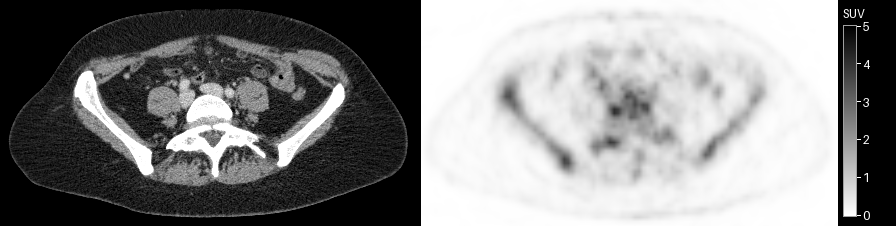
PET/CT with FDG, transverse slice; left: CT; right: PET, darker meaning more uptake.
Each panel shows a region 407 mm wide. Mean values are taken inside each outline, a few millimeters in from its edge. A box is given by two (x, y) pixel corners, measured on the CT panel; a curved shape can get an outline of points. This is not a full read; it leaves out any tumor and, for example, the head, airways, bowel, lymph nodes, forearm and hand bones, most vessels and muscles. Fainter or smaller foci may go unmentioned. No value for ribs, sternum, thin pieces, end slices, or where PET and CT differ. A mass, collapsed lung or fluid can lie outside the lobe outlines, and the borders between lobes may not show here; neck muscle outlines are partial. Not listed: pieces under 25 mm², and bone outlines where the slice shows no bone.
Lower abdomen, at the iliac crests.
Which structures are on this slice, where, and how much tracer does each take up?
Anatomy and uptake:
- Left iliac artery: (226, 86)-(234, 97)
- Right iliac artery: (179, 78)-(189, 90)
- Left iliac vein: (199, 83)-(223, 96)
- Right iliac vein: (179, 91)-(194, 107)
- Left paraspinal muscles: (221, 154)-(271, 182); mean SUV 0.7
- Right paraspinal muscles: (156, 155)-(209, 184); mean SUV 0.7
- Left gluteus medius: outline (330, 118) (334, 118) (331, 130) (322, 139) (306, 147) (307, 140)
- Right gluteus medius: outline (76, 108) (94, 115) (128, 149) (131, 156) (119, 153) (85, 127) (76, 116); mean SUV 0.7
- Left psoas muscle: (236, 81)-(266, 113); mean SUV 0.7
- Right psoas muscle: (149, 88)-(178, 117); mean SUV 0.7
- Right iliacus muscle: (110, 112)-(138, 137)
- Left iliac bone: outline (336, 85) (343, 88) (342, 102) (295, 149) (288, 164) (278, 165) (279, 145) (297, 134) (323, 110); mean SUV 2.2
- Right iliac bone: outline (85, 71) (92, 72) (98, 102) (104, 113) (121, 131) (151, 152) (151, 173) (144, 174) (139, 170) (127, 146) (75, 96) (76, 83); mean SUV 2.5
- Sacrum: outline (221, 123) (251, 132) (254, 140) (251, 145) (226, 145) (215, 169) (212, 157) (201, 148) (173, 150) (167, 145) (176, 135) (203, 125) (211, 128) (199, 131) (198, 136) (205, 138) (214, 148) (226, 133) (213, 127); mean SUV 2.4
- Vertebra: (187, 95)-(231, 120); mean SUV 3.1